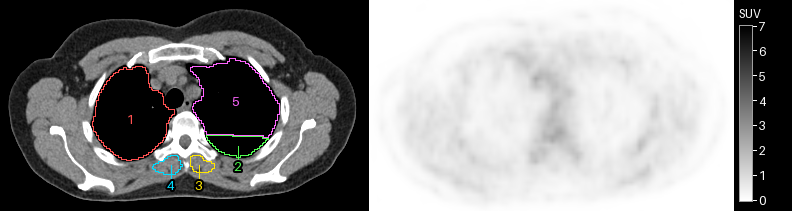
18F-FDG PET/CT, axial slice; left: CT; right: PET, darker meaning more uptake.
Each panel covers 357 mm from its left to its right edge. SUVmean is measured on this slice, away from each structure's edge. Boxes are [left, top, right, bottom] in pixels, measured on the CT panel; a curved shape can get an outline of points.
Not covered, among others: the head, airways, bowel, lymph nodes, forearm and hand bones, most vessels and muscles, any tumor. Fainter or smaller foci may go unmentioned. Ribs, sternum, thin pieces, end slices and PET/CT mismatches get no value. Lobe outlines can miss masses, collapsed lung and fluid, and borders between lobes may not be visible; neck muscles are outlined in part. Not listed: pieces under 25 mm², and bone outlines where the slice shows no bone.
The slice passes through the chest.
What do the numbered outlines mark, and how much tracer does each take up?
1: right upper lobe, SUVmean 0.4
2: left lower lobe, SUVmean 0.4
3: left deep back muscles, SUVmean 0.8
4: right deep back muscles, SUVmean 0.9
5: left upper lobe, SUVmean 0.4
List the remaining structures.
Left scapula: outline 310,119 314,121 314,126 302,132 298,146 280,166 279,171 285,179 266,179 251,184 255,174 273,169 296,146 303,122
Right scapula: outline 52,126 63,129 73,158 89,173 110,180 112,190 102,184 94,184 86,189 78,186 85,175 68,154 63,138 50,132
Sternum: [149, 44, 204, 62]
Vertebrae (parts of two levels): [175, 112, 197, 122] and outline 175,121 183,127 192,127 195,123 197,142 214,157 206,159 202,152 192,151 186,155 169,152 162,160 156,159 156,153 173,142
Right ribs: [127, 55, 138, 66] and [89, 76, 103, 106] and [84, 123, 91, 142] and [165, 131, 171, 142] and [95, 149, 118, 165]
Left ribs: [213, 50, 225, 59] and [249, 58, 268, 82] and [281, 98, 288, 123] and [199, 129, 208, 147] and [255, 132, 280, 159]